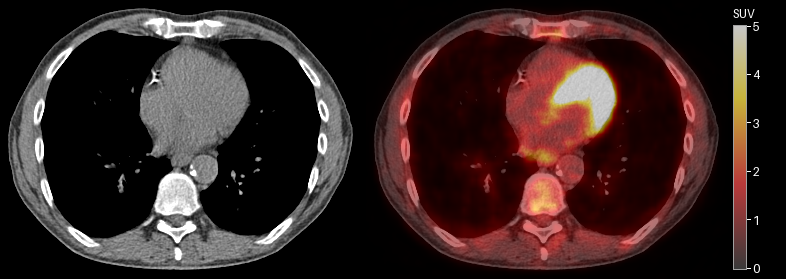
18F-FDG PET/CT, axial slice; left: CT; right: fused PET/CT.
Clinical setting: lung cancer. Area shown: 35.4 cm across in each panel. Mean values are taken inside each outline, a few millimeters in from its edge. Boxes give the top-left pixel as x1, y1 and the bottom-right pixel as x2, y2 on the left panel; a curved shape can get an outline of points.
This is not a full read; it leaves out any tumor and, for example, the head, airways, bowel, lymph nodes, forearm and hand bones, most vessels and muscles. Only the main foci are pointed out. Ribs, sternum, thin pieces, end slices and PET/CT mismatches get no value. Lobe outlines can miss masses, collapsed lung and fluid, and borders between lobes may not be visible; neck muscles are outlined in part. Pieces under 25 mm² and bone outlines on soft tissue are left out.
Chest.
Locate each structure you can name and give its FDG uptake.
| Structure | Location | Uptake |
|---|---|---|
| left lower lobe | x1=201 y1=129 x2=317 y2=234 | SUVmean 0.5 |
| right lower lobe | x1=43 y1=126 x2=170 y2=237 | SUVmean 0.5 |
| right middle lobe | x1=41 y1=32 x2=174 y2=135 | SUVmean 0.4 |
| left upper lobe | x1=221 y1=39 x2=319 y2=134 | SUVmean 0.4 |
| myocardium | outline 221,62 242,69 250,82 250,105 242,120 230,131 221,131 220,127 231,117 240,98 240,87 233,77 226,75 210,91 186,101 198,82 | above SUV 5, the top of the scale |
| left atrium | x1=157 y1=112 x2=219 y2=151 | SUVmean 1.4 |
| right atrium | x1=135 y1=76 x2=182 y2=131 | SUVmean 1.3 |
| left ventricle | x1=186 y1=76 x2=239 y2=126 | SUVmean 4.7 |
| right ventricle | x1=161 y1=47 x2=220 y2=100 | SUVmean 1.6 |
| aorta | x1=191 y1=155 x2=217 y2=183 | SUVmean 1.4 |
| left deep back muscles | x1=183 y1=235 x2=239 y2=260 | SUVmean 1.0 |
| right deep back muscles | x1=120 y1=233 x2=171 y2=258 | SUVmean 0.8 |
| sternum | x1=164 y1=20 x2=204 y2=37 | - |
| vertebrae (parts of two levels) | x1=155 y1=173 x2=197 y2=215 and x1=157 y1=224 x2=196 y2=242 and x1=175 y1=247 x2=180 y2=258 | SUVmean 2.3 |
| right ribs | x1=46 y1=49 x2=71 y2=78 and x1=34 y1=101 x2=43 y2=125 and x1=35 y1=139 x2=43 y2=161 and x1=41 y1=179 x2=53 y2=206 and x1=69 y1=227 x2=99 y2=246 | - |
| left ribs | x1=300 y1=61 x2=319 y2=86 and x1=318 y1=101 x2=327 y2=121 and x1=317 y1=135 x2=325 y2=154 and x1=308 y1=169 x2=317 y2=192 and x1=257 y1=219 x2=290 y2=243 | - |